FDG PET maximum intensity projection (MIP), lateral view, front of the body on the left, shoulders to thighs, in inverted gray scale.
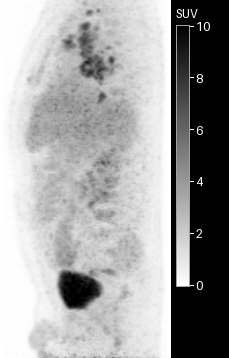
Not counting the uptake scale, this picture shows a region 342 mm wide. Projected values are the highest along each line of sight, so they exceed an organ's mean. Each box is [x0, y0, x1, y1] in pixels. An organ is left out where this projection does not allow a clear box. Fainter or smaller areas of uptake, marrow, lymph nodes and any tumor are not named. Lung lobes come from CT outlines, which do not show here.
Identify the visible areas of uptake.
Liver, [21, 74, 135, 174], around SUV 3.4 as projected. Bladder, [56, 269, 104, 312], peak above the display maximum of SUV 10. Kidney region [69, 144, 126, 214]: SUV up to 6.7 here.
An area of increased uptake lies at the level of the chest, covering [61, 24, 116, 85]; SUV up to 8.9 here. A focus of increased uptake lies at the level of the lower chest or upper abdomen, at [95, 90, 107, 105]; SUV up to 7.2 here. A focus of increased uptake lies at the level of the lower neck or upper chest, at [84, 8, 93, 16]; SUV up to 6.1 here. A focus of increased uptake lies at the level of the abdomen, at [99, 191, 109, 202]; SUV up to 6.0 here. A focus of increased uptake lies at the level of the pelvis, at [87, 269, 96, 276]; SUV up to 5.3 here. A focus of increased uptake lies at the level of the lower chest or upper abdomen, at [106, 127, 113, 135]; SUV up to 4.7 here.
Further increased uptake at [60, 257, 73, 267] and [100, 267, 114, 274] (brightest of these: SUV up to 5.2 here) lies outside the named organs, though on this projection it may overlap them.